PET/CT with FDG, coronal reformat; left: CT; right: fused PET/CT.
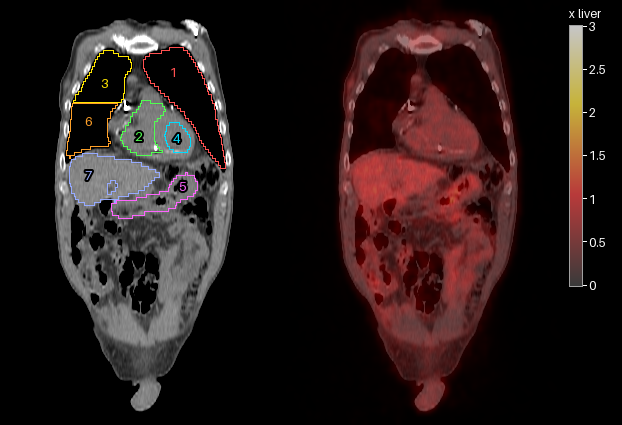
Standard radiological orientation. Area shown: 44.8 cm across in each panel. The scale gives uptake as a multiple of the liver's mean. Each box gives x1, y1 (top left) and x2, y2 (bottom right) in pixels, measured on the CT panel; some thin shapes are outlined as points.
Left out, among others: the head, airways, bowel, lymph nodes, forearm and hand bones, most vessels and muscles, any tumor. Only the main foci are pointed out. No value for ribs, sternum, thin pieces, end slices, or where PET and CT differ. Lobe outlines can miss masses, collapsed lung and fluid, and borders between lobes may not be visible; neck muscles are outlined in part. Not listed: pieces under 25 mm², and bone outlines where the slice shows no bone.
The plane lies in the front part of the trunk.
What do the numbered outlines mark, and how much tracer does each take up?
1: left upper lobe, mean uptake 0.2 times the liver's
2: right ventricle, mean uptake 0.7 times the liver's
3: right upper lobe, mean uptake 0.2 times the liver's
4: left ventricle, mean uptake 0.7 times the liver's
5: stomach, mean uptake 0.8 times the liver's
6: right middle lobe, mean uptake 0.3 times the liver's
7: liver, here 0.9 times the whole liver's mean
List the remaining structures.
Right lower lobe: x1=65 y1=156 x2=68 y2=158
Pancreas: x1=133 y1=191 x2=150 y2=199
Myocardium: x1=155 y1=112 x2=195 y2=158; mean uptake 0.6 times the liver's
Right atrium: x1=108 y1=112 x2=123 y2=130; mean uptake 0.5 times the liver's
Aorta: x1=128 y1=78 x2=133 y2=83
Pulmonary artery: x1=141 y1=87 x2=160 y2=102; mean uptake 0.6 times the liver's
Sternum: x1=122 y1=34 x2=157 y2=55
Right ribs: x1=95 y1=47 x2=103 y2=52 and x1=84 y1=66 x2=90 y2=74 and x1=73 y1=84 x2=79 y2=93 and x1=65 y1=100 x2=69 y2=108 and x1=64 y1=125 x2=68 y2=136 and x1=60 y1=153 x2=64 y2=171 and x1=59 y1=181 x2=64 y2=190
Left ribs: x1=182 y1=44 x2=190 y2=49 and x1=198 y1=62 x2=204 y2=71 and x1=208 y1=81 x2=214 y2=93 and x1=215 y1=100 x2=220 y2=111 and x1=219 y1=122 x2=225 y2=133 and x1=226 y1=150 x2=230 y2=165 and x1=223 y1=181 x2=227 y2=193